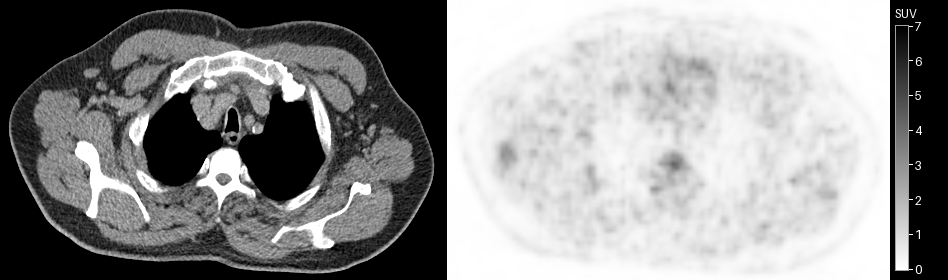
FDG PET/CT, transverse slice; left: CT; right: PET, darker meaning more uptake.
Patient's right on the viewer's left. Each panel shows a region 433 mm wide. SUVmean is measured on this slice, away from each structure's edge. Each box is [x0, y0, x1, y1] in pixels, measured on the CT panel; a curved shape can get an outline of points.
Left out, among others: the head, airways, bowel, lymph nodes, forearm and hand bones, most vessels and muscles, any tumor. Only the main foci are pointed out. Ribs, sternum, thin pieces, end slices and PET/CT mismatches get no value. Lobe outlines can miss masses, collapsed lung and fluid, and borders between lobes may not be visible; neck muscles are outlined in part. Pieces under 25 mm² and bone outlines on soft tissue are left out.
The slice passes through the thoracic inlet.
Outlined structures:
Left upper lobe: [239, 99, 322, 198]; SUVmean about 0.4
Right upper lobe: [144, 94, 220, 184]; SUVmean about 0.4
Left deep back muscles: [225, 194, 253, 222]; SUVmean about 1.2
Right deep back muscles: [183, 188, 215, 220]; SUVmean about 0.9
Right clavicle: [204, 79, 216, 88]
Left scapula: outline 355,182 368,184 370,191 356,193 345,210 326,222 323,231 333,241 332,245 318,246 311,231 305,228 289,229 273,241 283,226 298,222 304,225 342,209; SUVmean about 1.2
Right scapula: outline 83,140 97,150 102,170 133,190 146,217 130,193 121,189 118,192 113,187 104,187 99,192 95,215 87,214 91,196 90,169 75,153 77,143; SUVmean about 1.1
Sternum: [206, 51, 265, 80]
Vertebra: outline 219,153 234,154 238,159 238,181 251,188 254,197 233,189 219,206 218,195 209,184 196,186 196,182 207,177 213,156; SUVmean about 1.7
Right ribs: [166, 61, 192, 100] and [130, 116, 148, 144] and [199, 158, 208, 173] and [138, 171, 165, 190]
Left ribs: [283, 68, 300, 101] and [312, 91, 329, 147] and [241, 166, 249, 181] and [286, 187, 317, 209]